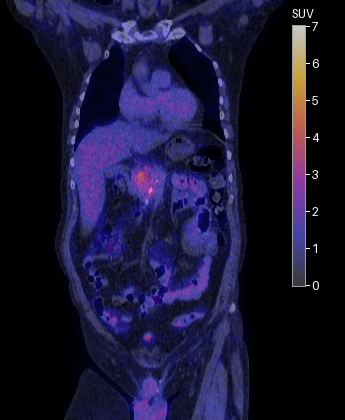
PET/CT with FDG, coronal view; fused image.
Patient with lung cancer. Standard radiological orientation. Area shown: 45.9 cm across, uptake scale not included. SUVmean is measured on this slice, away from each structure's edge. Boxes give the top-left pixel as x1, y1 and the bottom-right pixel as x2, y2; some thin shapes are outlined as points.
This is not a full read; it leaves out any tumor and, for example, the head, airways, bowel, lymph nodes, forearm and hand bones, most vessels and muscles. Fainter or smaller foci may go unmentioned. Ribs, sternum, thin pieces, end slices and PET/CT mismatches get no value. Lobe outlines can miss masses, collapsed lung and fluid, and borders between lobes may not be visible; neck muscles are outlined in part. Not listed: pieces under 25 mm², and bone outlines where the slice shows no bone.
The plane lies in the middle of the trunk.
Gallbladder: x1=105 y1=167 x2=118 y2=177. Liver outline 115,122 137,126 154,133 170,133 170,136 167,137 167,140 148,149 145,153 132,149 130,153 127,153 121,160 117,160 113,166 104,171 104,200 102,207 92,228 84,235 81,231 79,191 77,190 75,171 77,144 93,129 109,127: SUVmean 1.7. The left lower lobe is at x1=218 y1=133 x2=224 y2=138. The right lower lobe is at outline 95,122 106,123 99,123 98,125 93,126 87,132 84,132 76,142 75,147 77,131 79,129 80,131 81,129 85,129. Right middle lobe x1=79 y1=84 x2=121 y2=130: SUVmean 0.4, well below the liver. The left upper lobe is at x1=169 y1=39 x2=222 y2=132, SUVmean 0.3, well below the liver. The right upper lobe is at x1=87 y1=47 x2=123 y2=89, SUVmean 0.4, well below the liver. Pancreas x1=138 y1=165 x2=165 y2=198: SUVmean 2.4, above the liver. The stomach is at x1=165 y1=135 x2=194 y2=160, SUVmean 0.7, below the liver. Right thyroid lobe: x1=141 y1=9 x2=144 y2=12. The myocardium is at x1=154 y1=86 x2=198 y2=128, SUVmean 1.2, below the liver. Right atrium, x1=117 y1=81 x2=142 y2=121, SUVmean 1.5, similar to the liver. Left ventricle x1=163 y1=92 x2=191 y2=121: SUVmean 1.7, similar to the liver. Right ventricle x1=142 y1=97 x2=155 y2=121: SUVmean 1.9, similar to the liver. Aorta at x1=133 y1=64 x2=154 y2=95. Portal and splenic vein: x1=127 y1=154 x2=131 y2=156. Main pulmonary artery, x1=152 y1=69 x2=168 y2=87, SUVmean 1.4, below the liver. Left iliopsoas: x1=214 y1=324 x2=221 y2=336. Left ilium: x1=230 y1=304 x2=234 y2=310. The left clavicle is at x1=158 y1=21 x2=170 y2=36, SUVmean 0.9. Right clavicle, x1=122 y1=21 x2=134 y2=33, SUVmean 0.9. The sternum is at x1=128 y1=30 x2=156 y2=42. The right ribs are at x1=105 y1=51 x2=107 y2=57 and x1=86 y1=73 x2=90 y2=83 and x1=80 y1=92 x2=84 y2=100 and x1=77 y1=109 x2=78 y2=113 and x1=75 y1=120 x2=78 y2=126 and x1=72 y1=135 x2=74 y2=143 and x1=70 y1=157 x2=73 y2=166 and x1=70 y1=180 x2=73 y2=188. The left ribs are at x1=174 y1=28 x2=184 y2=36 and x1=195 y1=45 x2=200 y2=51 and x1=213 y1=62 x2=217 y2=68 and x1=218 y1=79 x2=221 y2=85 and x1=219 y1=96 x2=222 y2=104 and x1=219 y1=111 x2=223 y2=119 and x1=224 y1=129 x2=226 y2=136 and x1=227 y1=150 x2=229 y2=158 and x1=229 y1=172 x2=231 y2=181.